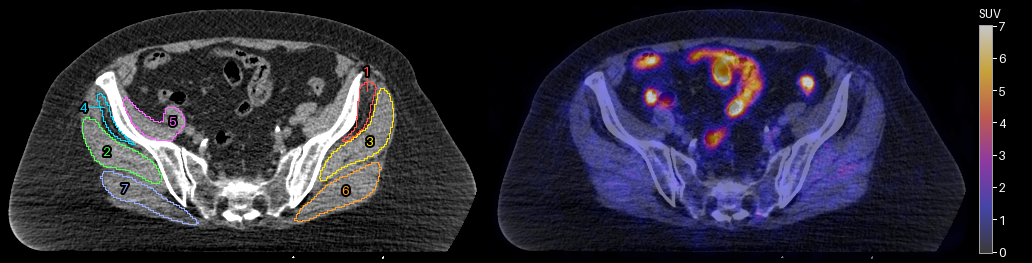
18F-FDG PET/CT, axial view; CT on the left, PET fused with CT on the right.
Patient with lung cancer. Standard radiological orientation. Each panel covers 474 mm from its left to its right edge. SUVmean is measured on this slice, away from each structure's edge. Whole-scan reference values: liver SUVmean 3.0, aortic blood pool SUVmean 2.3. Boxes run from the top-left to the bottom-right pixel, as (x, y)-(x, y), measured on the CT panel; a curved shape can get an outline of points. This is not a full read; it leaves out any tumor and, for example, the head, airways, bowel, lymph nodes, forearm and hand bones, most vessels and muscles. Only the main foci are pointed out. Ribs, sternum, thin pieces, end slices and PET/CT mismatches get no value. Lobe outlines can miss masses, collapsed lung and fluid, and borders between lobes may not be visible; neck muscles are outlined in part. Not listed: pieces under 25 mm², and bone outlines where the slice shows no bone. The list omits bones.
Pelvis.
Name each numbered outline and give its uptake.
1: left gluteus minimus, SUVmean 0.6
2: right gluteus medius, SUVmean 1.0
3: left gluteus medius, SUVmean 1.1
4: right gluteus minimus
5: right iliopsoas, SUVmean 0.9
6: left gluteus maximus, SUVmean 1.1
7: right gluteus maximus, SUVmean 1.0
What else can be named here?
Left iliac artery: (290, 116)-(296, 124)
Right iliac artery: (185, 125)-(193, 135)
Left iliac vein: (282, 127)-(292, 136)
Right iliac vein: (193, 134)-(201, 143)
Right deep back muscles: (211, 216)-(232, 224)
Left iliopsoas: outline (348, 74) (355, 78) (338, 118) (324, 132) (307, 135) (294, 118) (296, 108) (305, 102) (323, 108); SUVmean 0.6
Further areas of uptake in the abdomen or pelvis: (239, 61)-(270, 116), (224, 52)-(250, 85), (150, 56)-(168, 66), (312, 76)-(324, 89), (156, 90)-(167, 103) and (220, 134)-(231, 142); brightest of these: peak above SUV 7, the top of the scale.